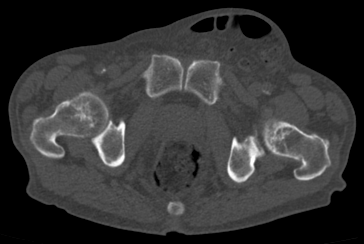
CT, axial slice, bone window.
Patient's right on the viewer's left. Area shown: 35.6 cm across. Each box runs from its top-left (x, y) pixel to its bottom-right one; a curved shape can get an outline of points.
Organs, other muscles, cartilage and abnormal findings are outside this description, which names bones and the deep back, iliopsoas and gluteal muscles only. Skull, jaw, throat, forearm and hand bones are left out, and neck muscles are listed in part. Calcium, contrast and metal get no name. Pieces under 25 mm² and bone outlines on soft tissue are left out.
Pelvis.
Left pubis: (184, 60) to (222, 104). Left ischium: (227, 138) to (263, 183). Right pubis at (143, 55) to (183, 98). The right acetabulum and ischium are at (92, 121) to (125, 167). Coccyx or lowest sacrum at (167, 202) to (183, 214). Left femur at (253, 116) to (330, 180). Right femur at (30, 91) to (109, 158). Left gluteus maximus at (194, 181) to (310, 223). Right gluteus maximus: (37, 161) to (153, 220). Left iliopsoas muscle: (274, 91) to (308, 124). The right iliopsoas muscle is at (61, 70) to (92, 89).